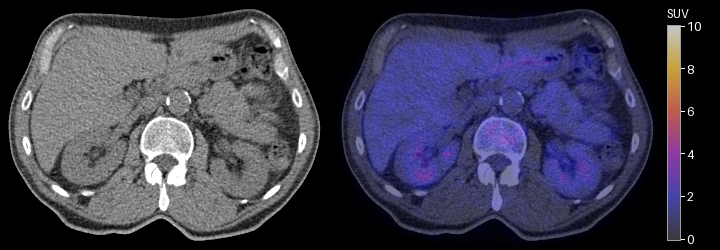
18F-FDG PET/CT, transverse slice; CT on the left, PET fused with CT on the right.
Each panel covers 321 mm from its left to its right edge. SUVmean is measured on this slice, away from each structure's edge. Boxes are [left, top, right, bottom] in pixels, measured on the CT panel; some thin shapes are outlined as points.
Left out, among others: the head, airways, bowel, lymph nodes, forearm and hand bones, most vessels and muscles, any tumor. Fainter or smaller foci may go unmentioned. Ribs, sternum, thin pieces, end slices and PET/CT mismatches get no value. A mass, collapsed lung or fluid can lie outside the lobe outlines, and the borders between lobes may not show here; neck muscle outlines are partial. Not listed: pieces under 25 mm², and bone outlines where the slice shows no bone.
Abdominal level.
Outlined structures:
- Left kidney: [211, 141, 267, 196]; SUVmean 2.0
- Right kidney: [62, 127, 125, 183]; SUVmean 2.1
- Liver: [30, 30, 218, 171]; SUVmean 1.6
- Pancreas: [172, 67, 204, 85]; SUVmean 1.6
- Stomach: [194, 49, 236, 79]; SUVmean 1.8
- Aorta: [166, 89, 190, 112]; SUVmean 1.5
- Inferior vena cava: [139, 95, 159, 109]
- Left deep back muscles: [172, 180, 231, 226]; SUVmean 0.7
- Right deep back muscles: [91, 180, 156, 219]; SUVmean 0.7
- Left psoas: [194, 133, 205, 166]; SUVmean 0.6
- Right psoas: [126, 132, 138, 163]
- Vertebrae (parts of two levels): [140, 117, 193, 183] and [152, 169, 159, 183] and [168, 170, 176, 185] and [159, 189, 168, 209]; SUVmean 2.2
- Right ribs: [23, 90, 31, 108] and [23, 137, 30, 152] and [52, 184, 67, 196] and [82, 190, 91, 194]
- Left ribs: [279, 67, 287, 76] and [292, 89, 301, 106] and [299, 133, 305, 151] and [265, 184, 279, 197]